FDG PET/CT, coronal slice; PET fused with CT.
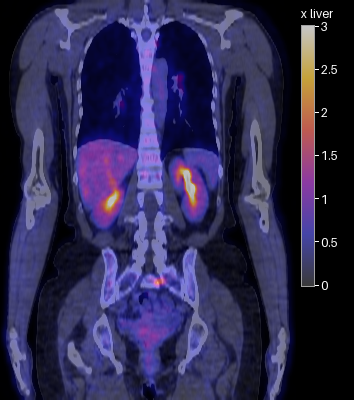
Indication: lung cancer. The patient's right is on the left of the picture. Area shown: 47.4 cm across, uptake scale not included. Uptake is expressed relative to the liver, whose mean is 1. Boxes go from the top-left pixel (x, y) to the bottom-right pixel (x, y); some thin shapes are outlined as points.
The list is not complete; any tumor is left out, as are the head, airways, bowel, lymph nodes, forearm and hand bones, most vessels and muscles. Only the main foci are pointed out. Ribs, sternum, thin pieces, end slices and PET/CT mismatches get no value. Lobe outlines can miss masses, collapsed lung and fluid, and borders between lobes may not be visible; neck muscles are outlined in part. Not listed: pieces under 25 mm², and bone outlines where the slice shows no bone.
The plane lies in the back part of the trunk.
Left kidney (169, 159) to (208, 221): about 1.2 x liver. Right kidney, (91, 191) to (123, 227), about 1.7 x liver. Liver (78, 141) to (134, 208): mean uptake on this slice 1.1 times the whole liver's mean. Lower lobe of the left lung, (162, 66) to (217, 155), about 0.3 x liver. Lower lobe of the right lung (78, 59) to (140, 146): about 0.4 x liver. The upper lobe of the left lung is at (156, 22) to (210, 71), about 0.2 x liver. Upper lobe of the right lung, (82, 22) to (137, 74), about 0.3 x liver. Spleen, (184, 150) to (217, 186), about 0.7 x liver. The aorta is at (152, 59) to (168, 130), about 0.7 x liver. Left paraspinal muscles, (149, 0) to (164, 21), about 0.3 x liver. Right paraspinal muscles, (126, 0) to (142, 21) and (124, 244) to (127, 246), about 0.4 x liver. Left gluteus maximus, (215, 281) to (241, 349) and (219, 369) to (234, 399), about 0.2 x liver. Right gluteus maximus, (59, 278) to (86, 343), about 0.2 x liver. Left gluteus medius (196, 259) to (214, 318): about 0.2 x liver. Right gluteus medius, (87, 256) to (103, 308), about 0.3 x liver. Left psoas muscle, outline (163, 175) (166, 175) (173, 191) (182, 224) (179, 224) (177, 216) (167, 205), about 0.2 x liver. Right psoas muscle at (121, 175) to (135, 215). The left iliac bone, acetabulum and ischium are at outline (189, 247) (194, 247) (196, 250) (193, 268) (198, 294) (197, 315) (200, 321) (206, 325) (207, 333) (206, 340) (203, 341) (198, 352) (189, 361) (185, 362) (183, 374) (180, 374) (178, 362) (186, 358) (188, 334) (195, 311) (188, 300) (183, 299) (185, 296) (183, 293) (185, 280) (183, 259), about 0.5 x liver. Right iliac bone, (100, 247) to (116, 308), about 0.7 x liver. Right pelvic bone around the acetabulum outline (101, 316) (105, 316) (107, 319) (107, 324) (110, 328) (113, 358) (116, 362) (120, 362) (121, 374) (117, 374) (114, 362) (111, 361) (108, 355) (103, 355) (95, 343) (93, 331) (96, 322) (99, 321): about 0.5 x liver. Sacrum, (158, 266) to (183, 296) and (116, 266) to (140, 299) and (140, 275) to (158, 286), about 0.6 x liver. Right femur at outline (69, 344) (73, 344) (74, 349) (80, 356) (82, 365) (86, 369) (90, 369) (89, 374) (86, 374) (82, 368) (76, 368) (74, 362) (70, 361) (68, 358). The left humerus is at (245, 119) to (269, 205), about 0.1 x liver. The right humerus is at (24, 128) to (50, 202), about 0.2 x liver. The left scapula is at outline (230, 9) (240, 12) (240, 15) (239, 18) (235, 18) (225, 28) (222, 34) (223, 40) (229, 41) (228, 49) (221, 49) (221, 34) (215, 27) (212, 27) (211, 24) (203, 24) (202, 21) (194, 21) (193, 18) (188, 18) (188, 16) (196, 16) (197, 19) (203, 19) (204, 22) (223, 22) (226, 18) (226, 12) (229, 12). The right scapula is at outline (56, 9) (66, 9) (69, 22) (88, 22) (89, 19) (102, 19) (103, 16) (105, 16) (105, 21) (92, 21) (91, 24) (81, 24) (80, 27) (76, 27) (69, 37) (69, 49) (62, 49) (61, 41) (67, 40) (68, 31) (60, 21) (59, 16) (56, 15). Vertebrae (parts of 18 levels), (145, 0) to (148, 2) and (144, 6) to (147, 15) and (142, 16) to (148, 21) and (127, 16) to (163, 30) and (137, 31) to (154, 49) and (138, 50) to (154, 61) and (140, 59) to (151, 74) and (143, 75) to (149, 86) and (144, 91) to (148, 96) and (141, 103) to (151, 115) and (141, 119) to (154, 130) and (138, 134) to (157, 149) and (137, 150) to (161, 168) and (138, 169) to (161, 186) and (155, 191) to (162, 205) and (138, 194) to (143, 205) and (125, 212) to (146, 240) and (154, 212) to (172, 236) and (134, 231) to (147, 255) and (152, 231) to (166, 255) and (132, 250) to (144, 265) and (153, 250) to (166, 265), about 0.8 x liver. Right ribs at (119, 19) to (126, 24) and (131, 31) to (135, 36) and (84, 41) to (90, 52) and (78, 62) to (82, 71) and (77, 81) to (80, 90) and (78, 94) to (81, 102) and (79, 106) to (82, 118) and (75, 125) to (79, 136) and (73, 147) to (76, 158) and (73, 172) to (77, 183) and (78, 203) to (81, 211). The left ribs are at (163, 19) to (172, 24) and (199, 34) to (206, 46) and (155, 34) to (158, 40) and (208, 53) to (212, 65) and (212, 72) to (216, 80) and (213, 87) to (215, 96) and (211, 103) to (214, 108) and (213, 119) to (216, 127) and (215, 134) to (219, 149) and (219, 166) to (222, 177) and (217, 197) to (220, 205).
On PET there is increased uptake at (180, 169) to (195, 205), in or next to the left kidney (peak above the display maximum of 3 x liver). Increased uptake in or close to the right kidney lies at (105, 191) to (118, 208); peak above the display maximum of 3 x liver.